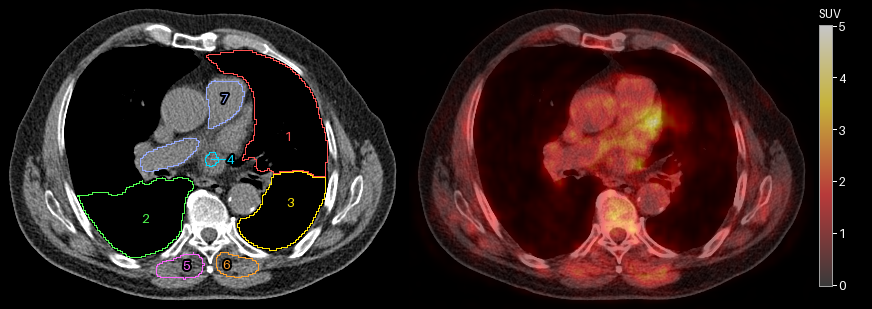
18F-FDG PET/CT, axial view; left: CT; right: fused PET/CT.
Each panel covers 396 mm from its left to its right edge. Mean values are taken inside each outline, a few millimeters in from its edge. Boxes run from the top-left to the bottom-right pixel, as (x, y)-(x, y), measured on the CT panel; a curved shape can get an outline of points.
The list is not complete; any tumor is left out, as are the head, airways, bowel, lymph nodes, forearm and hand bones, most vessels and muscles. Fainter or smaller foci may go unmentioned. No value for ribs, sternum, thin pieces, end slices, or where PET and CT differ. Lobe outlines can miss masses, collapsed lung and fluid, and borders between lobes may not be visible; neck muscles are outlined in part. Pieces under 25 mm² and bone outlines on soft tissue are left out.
Thoracic level.
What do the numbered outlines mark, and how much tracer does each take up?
1: left upper lobe, SUVmean about 0.6
2: right lower lobe, SUVmean about 0.6
3: left lower lobe, SUVmean about 0.5
4: left atrium
5: right deep back muscles, SUVmean about 1.7
6: left deep back muscles, SUVmean about 1.6
7: pulmonary artery, SUVmean about 1.7
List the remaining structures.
Right upper lobe: (65, 44)-(196, 194); SUVmean about 0.4
Right ventricular outflow tract at its junction with the pulmonary artery: (216, 78)-(236, 80)
Aorta: (160, 87)-(205, 131) and (228, 183)-(261, 214); SUVmean about 1.6
Left scapula: outline (358, 176) (362, 180) (362, 191) (358, 201) (347, 210) (339, 221) (334, 223) (334, 218) (349, 203) (352, 183)
Right scapula: outline (47, 191) (52, 194) (62, 215) (71, 223) (74, 231) (69, 229) (50, 211) (46, 203) (45, 195)
Sternum: (171, 33)-(210, 50)
Vertebrae (parts of three levels): (186, 189)-(230, 243) and (196, 243)-(225, 262) and (208, 266)-(212, 271)
Right ribs: (59, 84)-(71, 154) and outline (66, 186) (75, 195) (87, 218) (88, 227) (93, 237) (89, 236) (83, 228) (72, 208) and outline (185, 225) (189, 229) (189, 236) (179, 251) (172, 256) (162, 257) (177, 241) and (111, 255)-(139, 267)
Left ribs: (267, 49)-(302, 74) and (326, 123)-(336, 157) and (325, 174)-(336, 211) and outline (233, 223) (237, 234) (252, 247) (264, 252) (264, 256) (251, 256) (241, 251) (228, 234) and (288, 229)-(318, 257)